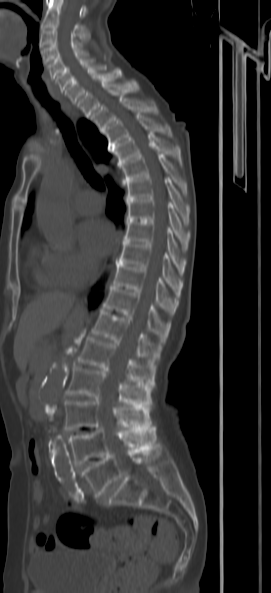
Sagittal CT following the curve of the spine, bone window.
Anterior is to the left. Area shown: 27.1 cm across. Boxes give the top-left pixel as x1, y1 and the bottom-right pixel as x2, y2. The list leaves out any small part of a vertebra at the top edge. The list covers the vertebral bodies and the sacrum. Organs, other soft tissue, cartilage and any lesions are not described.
C2 at x1=41 y1=0 x2=63 y2=30 (only partly shown). C3: x1=40 y1=31 x2=57 y2=44. C4 at x1=42 y1=47 x2=58 y2=61. C5 at x1=49 y1=60 x2=64 y2=76. C6 at x1=58 y1=73 x2=71 y2=87. C7: x1=66 y1=83 x2=82 y2=101. T1 at x1=79 y1=96 x2=98 y2=113. T2: x1=93 y1=109 x2=113 y2=129. The T3 vertebra is at x1=106 y1=123 x2=126 y2=143. T4 at x1=113 y1=141 x2=138 y2=162. The T5 vertebra is at x1=123 y1=158 x2=147 y2=179. T6 at x1=127 y1=179 x2=152 y2=199. The T7 vertebra is at x1=127 y1=200 x2=154 y2=218. The T8 vertebra is at x1=126 y1=222 x2=154 y2=242. T9 at x1=121 y1=245 x2=151 y2=266. The T10 vertebra is at x1=114 y1=266 x2=145 y2=290. The T11 vertebra is at x1=106 y1=289 x2=138 y2=316. T12 at x1=94 y1=313 x2=126 y2=341. The L1 vertebra is at x1=80 y1=340 x2=113 y2=367. The L2 vertebra is at x1=69 y1=368 x2=104 y2=395. L3 at x1=66 y1=402 x2=98 y2=429. The L4 vertebra is at x1=69 y1=431 x2=107 y2=462. L5 at x1=84 y1=457 x2=120 y2=493. Sacrum and coccyx at x1=108 y1=467 x2=198 y2=584.